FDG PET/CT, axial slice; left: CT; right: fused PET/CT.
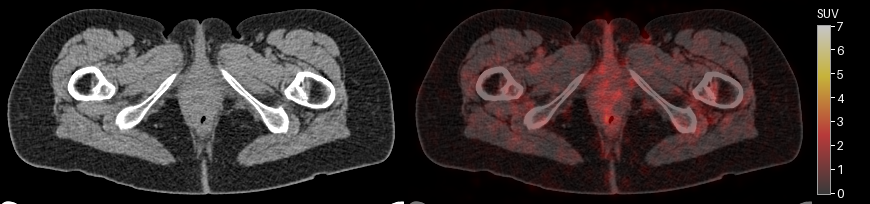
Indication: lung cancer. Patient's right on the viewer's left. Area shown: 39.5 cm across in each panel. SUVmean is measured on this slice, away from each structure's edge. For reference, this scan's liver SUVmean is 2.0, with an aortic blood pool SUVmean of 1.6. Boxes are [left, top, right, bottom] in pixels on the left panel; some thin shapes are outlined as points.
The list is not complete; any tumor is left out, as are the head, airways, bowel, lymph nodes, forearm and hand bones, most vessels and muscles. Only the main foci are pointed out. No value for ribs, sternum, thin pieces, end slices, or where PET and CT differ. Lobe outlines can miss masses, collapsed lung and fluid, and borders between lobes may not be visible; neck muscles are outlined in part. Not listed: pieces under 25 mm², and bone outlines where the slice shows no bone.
The slice passes through the pelvis.
Left gluteus maximus, [240, 113, 345, 166], SUVmean about 0.4. The right gluteus maximus is at [57, 108, 171, 162], SUVmean about 0.5. The left iliopsoas is at [285, 65, 295, 75]. Left inferior pubic (ischiopubic) ramus and ischium, outline 220,70 230,74 263,105 282,108 288,120 285,132 272,132 262,116 232,89, SUVmean about 0.7. Right inferior pubic (ischiopubic) ramus and ischium outline 172,74 176,74 173,81 151,103 142,118 131,127 120,129 115,122 120,111 144,102: SUVmean about 0.6. The left femur is at [285, 71, 334, 107], SUVmean about 0.7. Right femur [68, 66, 114, 100]: SUVmean about 0.6.